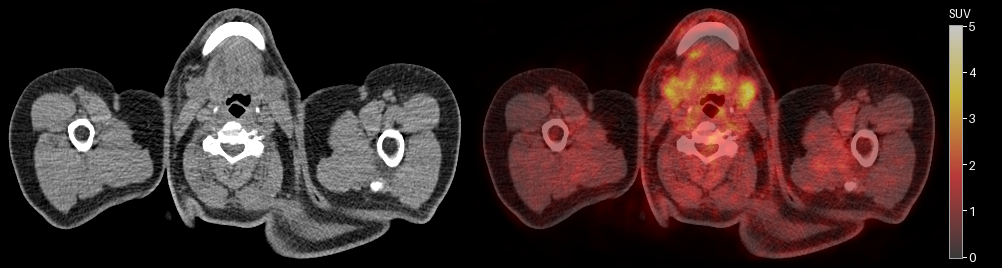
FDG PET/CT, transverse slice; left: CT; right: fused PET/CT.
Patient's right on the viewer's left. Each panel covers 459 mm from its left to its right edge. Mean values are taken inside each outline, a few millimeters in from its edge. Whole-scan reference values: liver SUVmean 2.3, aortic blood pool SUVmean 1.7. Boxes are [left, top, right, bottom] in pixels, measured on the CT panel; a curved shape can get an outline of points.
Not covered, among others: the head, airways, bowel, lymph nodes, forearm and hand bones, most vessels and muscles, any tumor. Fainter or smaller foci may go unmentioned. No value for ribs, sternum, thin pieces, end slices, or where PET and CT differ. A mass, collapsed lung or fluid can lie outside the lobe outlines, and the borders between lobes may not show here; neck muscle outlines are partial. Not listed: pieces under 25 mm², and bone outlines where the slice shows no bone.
Level of the middle cervical spine.
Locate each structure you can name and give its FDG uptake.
On this slice:
- Left humerus: [378, 129, 403, 166]; SUVmean about 1.1
- Right humerus: [68, 118, 93, 151]; SUVmean about 1.1
- Left scapula: [371, 180, 385, 190]
- Cervical vertebrae (parts of two levels): [224, 121, 240, 130] and [204, 129, 263, 162]; SUVmean about 1.4
A focus of increased uptake lies at the level of the middle of the neck, left of the midline, in front of the spine, at [268, 83, 279, 104]; peak SUV 4.0 in this picture. There is a focus of increased uptake at the level of the middle of the neck, near the midline, in front of the spine (peak SUV 3.6 in this picture), at [237, 77, 249, 88].